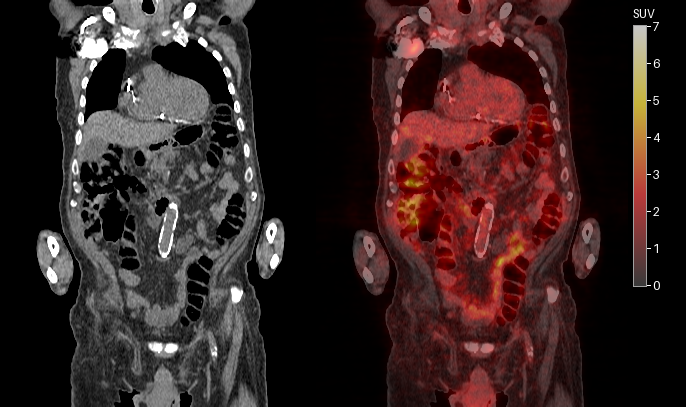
FDG PET/CT, coronal reformat; CT on the left, PET fused with CT on the right.
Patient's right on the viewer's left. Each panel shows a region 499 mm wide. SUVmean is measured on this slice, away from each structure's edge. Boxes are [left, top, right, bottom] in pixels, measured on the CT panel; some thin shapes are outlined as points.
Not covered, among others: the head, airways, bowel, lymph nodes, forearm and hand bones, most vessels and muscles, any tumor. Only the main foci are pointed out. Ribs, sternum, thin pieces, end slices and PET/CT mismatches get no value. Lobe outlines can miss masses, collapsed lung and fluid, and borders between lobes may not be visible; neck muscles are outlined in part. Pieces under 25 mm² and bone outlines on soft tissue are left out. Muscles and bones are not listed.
The plane lies in the front part of the trunk.
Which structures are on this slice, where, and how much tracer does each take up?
Anatomy and uptake:
- Urinary bladder: [153, 330, 159, 333]
- Gallbladder: [84, 139, 107, 160]; SUVmean 1.5
- Liver: [77, 111, 175, 162]; SUVmean 2.3
- Right middle lobe: [84, 81, 120, 119]; SUVmean 0.6
- Left upper lobe: [153, 41, 231, 104]; SUVmean 0.6
- Right upper lobe: [88, 49, 123, 83]; SUVmean 0.5
- Pancreas: [149, 150, 179, 177]; SUVmean 1.3
- Stomach: [141, 126, 204, 158]; SUVmean 1.2
- Left thyroid lobe: [147, 0, 162, 23]; SUVmean 1.0
- Right thyroid lobe: [130, 0, 146, 23]; SUVmean 1.4
- Myocardium: [159, 75, 207, 121]; SUVmean 2.0
- Left ventricle: [169, 83, 201, 113]; SUVmean 2.1
- Right ventricle: [127, 69, 168, 121]; SUVmean 1.9
- Aorta: [158, 203, 177, 256]; SUVmean 2.0
- Left external iliac or femoral artery: [207, 328, 217, 355]
- Pulmonary artery: [144, 64, 160, 70]
A focus of increased uptake lies in the chest, right of the midline, next to a right rib, at [95, 45, 100, 50]; peak SUV 3.3 in this picture.
Further areas of uptake in the abdomen or pelvis: [90, 180, 101, 187], [94, 219, 100, 224], [197, 246, 204, 252], [181, 259, 186, 265], [96, 201, 100, 203] and [91, 201, 94, 205]; brightest of these: peak SUV 4.8 in this picture.